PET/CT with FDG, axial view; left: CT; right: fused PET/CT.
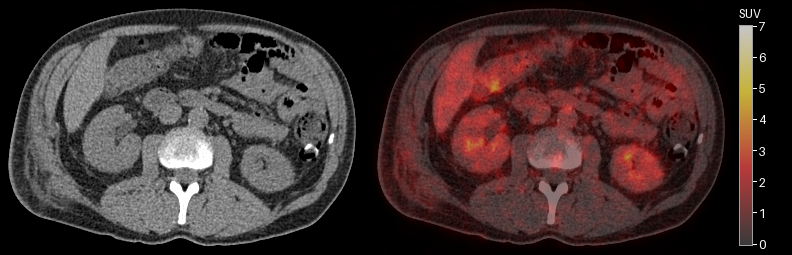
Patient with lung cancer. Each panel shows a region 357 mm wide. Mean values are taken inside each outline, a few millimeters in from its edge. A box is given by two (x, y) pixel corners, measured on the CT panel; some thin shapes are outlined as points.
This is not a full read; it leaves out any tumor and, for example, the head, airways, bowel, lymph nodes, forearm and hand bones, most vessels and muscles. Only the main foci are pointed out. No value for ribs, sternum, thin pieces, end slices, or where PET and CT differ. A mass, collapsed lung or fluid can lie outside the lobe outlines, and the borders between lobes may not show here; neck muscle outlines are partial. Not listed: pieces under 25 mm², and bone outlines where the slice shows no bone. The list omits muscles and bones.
Abdominal level.
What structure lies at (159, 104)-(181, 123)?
Inferior vena cava, SUVmean about 1.5.
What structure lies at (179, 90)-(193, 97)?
Pancreas.
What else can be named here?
Right kidney: (83, 105)-(139, 171); SUVmean about 2.0
Liver: (63, 38)-(115, 131); SUVmean about 2.0
Aorta: (188, 107)-(209, 126); SUVmean about 1.5
Left kidney: (240, 145)-(293, 191); SUVmean about 2.1